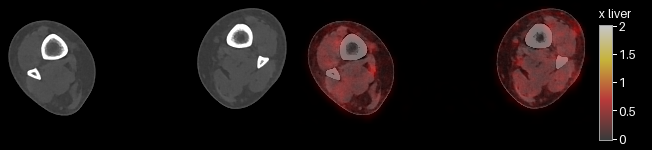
[18F]FDG PET/CT, transverse slice (bone window); left: CT; right: fused PET/CT.
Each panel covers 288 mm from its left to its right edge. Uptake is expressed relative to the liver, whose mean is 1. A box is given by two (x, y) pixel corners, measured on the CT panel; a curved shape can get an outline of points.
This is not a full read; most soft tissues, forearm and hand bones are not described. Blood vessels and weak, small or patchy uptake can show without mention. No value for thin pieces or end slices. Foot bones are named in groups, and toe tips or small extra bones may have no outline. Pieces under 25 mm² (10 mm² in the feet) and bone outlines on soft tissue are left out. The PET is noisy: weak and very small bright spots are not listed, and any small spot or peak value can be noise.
Lower legs.
The left fibula is at (257, 55)-(268, 68). Right fibula at (28, 68)-(41, 79). Left tibia, (226, 23)-(253, 48), mean uptake 0.1 times the liver's. Right tibia, (40, 34)-(67, 60), mean uptake 0.1 times the liver's.